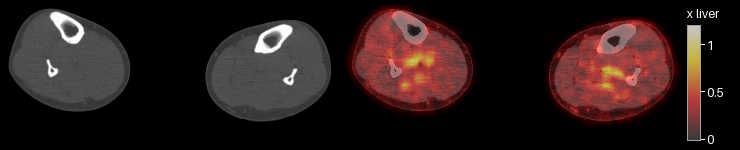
PET/CT with FDG, transverse slice (bone window); CT on the left, PET fused with CT on the right.
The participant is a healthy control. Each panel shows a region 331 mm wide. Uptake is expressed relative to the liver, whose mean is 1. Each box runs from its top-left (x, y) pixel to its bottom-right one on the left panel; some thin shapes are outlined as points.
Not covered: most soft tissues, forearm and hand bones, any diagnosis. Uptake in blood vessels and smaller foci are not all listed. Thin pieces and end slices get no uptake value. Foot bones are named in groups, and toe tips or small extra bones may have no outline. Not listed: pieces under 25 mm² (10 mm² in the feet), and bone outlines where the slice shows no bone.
The slice passes through the lower legs.
On this slice:
Left fibula: (283, 68) to (297, 85)
Right fibula: (46, 59) to (58, 77)
Left tibia: (254, 23) to (292, 54); about 0.1 x liver
Right tibia: (49, 11) to (84, 44); about 0.1 x liver